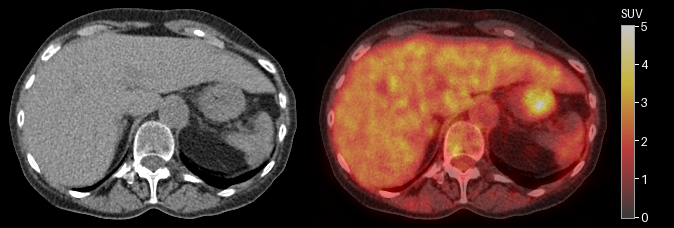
PET/CT with FDG, axial slice; left: CT; right: fused PET/CT.
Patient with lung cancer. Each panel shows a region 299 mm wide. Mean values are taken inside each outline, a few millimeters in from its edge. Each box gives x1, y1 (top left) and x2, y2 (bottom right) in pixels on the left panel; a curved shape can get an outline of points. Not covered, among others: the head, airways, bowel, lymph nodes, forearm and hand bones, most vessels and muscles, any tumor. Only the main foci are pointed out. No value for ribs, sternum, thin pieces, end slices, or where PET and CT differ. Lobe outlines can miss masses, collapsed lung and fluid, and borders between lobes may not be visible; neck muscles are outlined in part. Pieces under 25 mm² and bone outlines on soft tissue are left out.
Lower chest and upper abdomen.
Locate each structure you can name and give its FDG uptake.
The left adrenal is at x1=198 y1=117 x2=214 y2=130. Right adrenal: x1=118 y1=118 x2=126 y2=137. The liver is at x1=24 y1=32 x2=263 y2=183, mean SUV 2.5. The lower lobe of the left lung is at outline 184,161 198,172 224,180 234,180 254,171 254,173 246,179 231,182 226,187 217,187 192,171. Spleen x1=226 y1=114 x2=273 y2=163: mean SUV 1.7. Stomach with its contents, x1=198 y1=81 x2=245 y2=120, mean SUV 3.0; in or next to it: peak above the display maximum of SUV 5. Aorta x1=158 y1=98 x2=188 y2=126: mean SUV 1.8. The IVC is at x1=123 y1=104 x2=136 y2=113. The left paraspinal muscles are at x1=160 y1=181 x2=214 y2=208, mean SUV 0.9. The right paraspinal muscles are at x1=90 y1=183 x2=146 y2=208, mean SUV 1.1. The vertebra is at x1=124 y1=122 x2=174 y2=202, mean SUV 2.3. Right ribs at x1=43 y1=46 x2=59 y2=59 and x1=26 y1=75 x2=34 y2=88 and x1=18 y1=111 x2=23 y2=125 and x1=27 y1=154 x2=39 y2=171 and x1=114 y1=165 x2=129 y2=176 and x1=69 y1=191 x2=88 y2=196. Left ribs at x1=258 y1=60 x2=274 y2=71 and x1=280 y1=94 x2=285 y2=106 and x1=280 y1=124 x2=285 y2=139 and x1=261 y1=161 x2=274 y2=176 and x1=183 y1=175 x2=202 y2=182 and x1=218 y1=189 x2=234 y2=196.